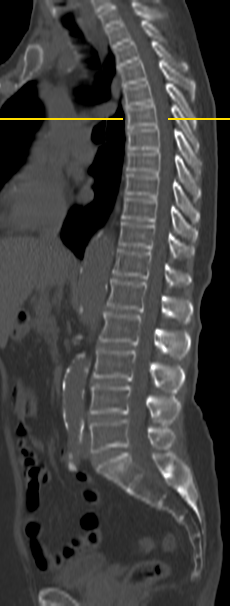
The yellow line on this side view shows where the following axial slice lies.
The line runs through the body of T6.
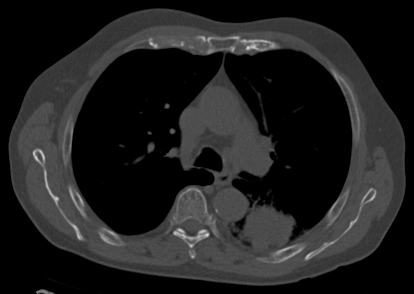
CT, axial slice, bone window.
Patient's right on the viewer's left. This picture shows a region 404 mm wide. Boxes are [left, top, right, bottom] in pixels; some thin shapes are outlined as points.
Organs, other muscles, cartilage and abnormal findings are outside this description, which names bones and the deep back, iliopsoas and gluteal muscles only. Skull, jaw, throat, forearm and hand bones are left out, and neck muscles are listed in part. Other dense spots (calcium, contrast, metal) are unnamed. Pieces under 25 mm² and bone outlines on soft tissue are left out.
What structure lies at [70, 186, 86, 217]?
Right 5th rib.
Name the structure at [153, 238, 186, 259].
Right deep back muscles.
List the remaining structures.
Right 6th rib: [99, 229, 124, 245]
Right scapula: outline 35,149 43,152 49,188 58,198 63,213 79,230 82,240 77,237 75,230 49,194 45,186 43,169 33,156
Right 4th rib: [62, 121, 72, 165]
Sternum: [204, 36, 240, 53]
Left deep back muscles: [198, 240, 232, 263]
Left 7th rib: [210, 224, 217, 234]
Left 6th rib: [256, 244, 303, 262]
Right 3rd rib: [125, 40, 148, 51]
Left 4th rib: outline 333,71 349,87 354,98 358,115 357,142 353,140 349,104
Part of T5: [188, 249, 195, 257]
T6 vertebra: [173, 187, 211, 223] and [173, 231, 209, 247]
Left 5th rib: [325, 191, 348, 228]
Left scapula: outline 371,188 375,190 375,196 361,208 352,226 332,244 304,260 307,254 324,243 334,240 348,227 358,212 363,196